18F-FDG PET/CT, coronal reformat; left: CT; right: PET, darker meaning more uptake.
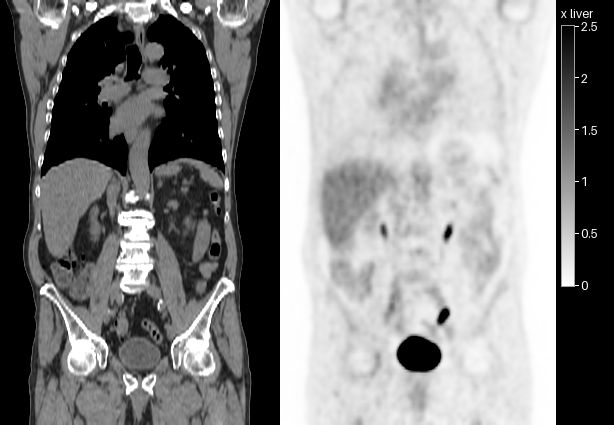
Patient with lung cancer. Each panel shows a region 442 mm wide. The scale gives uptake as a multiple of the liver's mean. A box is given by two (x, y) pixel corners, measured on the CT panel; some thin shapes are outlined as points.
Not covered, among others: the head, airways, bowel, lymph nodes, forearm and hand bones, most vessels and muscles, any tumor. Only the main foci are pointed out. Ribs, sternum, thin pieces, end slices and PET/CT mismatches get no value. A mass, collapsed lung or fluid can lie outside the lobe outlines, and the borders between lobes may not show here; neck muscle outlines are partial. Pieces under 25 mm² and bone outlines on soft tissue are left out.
The plane lies in the middle of the trunk.
Left adrenal at (157, 178)-(162, 186). The right adrenal is at (113, 175)-(115, 180). Bladder, (119, 337)-(160, 368), peak above the display maximum of 2.5 x liver. Left kidney at (186, 219)-(188, 224). Right kidney at (91, 206)-(98, 240). Liver (40, 159)-(112, 255): here 1.1 times the whole liver's mean. The lower lobe of the left lung is at (149, 109)-(223, 171), about 0.2 x liver. Lower lobe of the right lung (42, 109)-(126, 174): about 0.4 x liver. Middle lobe of the right lung (50, 94)-(105, 136): about 0.3 x liver. The upper lobe of the left lung is at (147, 16)-(216, 121), about 0.3 x liver. The upper lobe of the right lung is at (56, 19)-(131, 99), about 0.3 x liver. Pancreas at (181, 187)-(188, 193). The spleen is at outline (178, 159) (199, 159) (200, 162) (204, 162) (205, 166) (217, 172) (221, 178) (221, 186) (211, 186) (208, 180) (203, 180) (199, 168) (191, 165) (190, 161) (178, 161). Stomach with its contents at (156, 162)-(179, 177). Left atrium (116, 97)-(147, 127): about 0.8 x liver. Aorta, (128, 131)-(149, 196) and (145, 44)-(163, 58), about 0.6 x liver. Left iliac artery: (158, 300)-(164, 311). The left external iliac artery is at (164, 325)-(170, 327). The right iliac artery is at (109, 297)-(121, 315). Left iliac vein, (146, 284)-(160, 299), about 0.8 x liver. Left external iliac vein: (166, 325)-(173, 340). Right iliac vein at (110, 278)-(119, 299) and (103, 312)-(109, 324). IVC: (106, 181)-(119, 218). Pulmonary artery, (100, 81)-(128, 99) and (144, 72)-(166, 83), about 0.8 x liver. Left gluteus medius, (224, 297)-(239, 355), about 0.2 x liver. Right gluteus medius, (38, 309)-(51, 355), about 0.2 x liver. Left gluteus minimus (212, 303)-(229, 358): about 0.2 x liver. The right gluteus minimus is at (50, 303)-(63, 355), about 0.3 x liver. The left iliopsoas muscle is at outline (159, 237) (163, 237) (178, 266) (178, 274) (184, 294) (184, 305) (187, 306) (191, 300) (203, 300) (212, 291) (206, 305) (198, 312) (196, 318) (192, 319) (189, 327) (183, 333) (176, 333) (174, 330) (170, 312) (161, 293) (156, 255) and (203, 384)-(213, 402), about 0.2 x liver. Right iliopsoas muscle outline (109, 237) (114, 247) (114, 265) (109, 284) (107, 305) (102, 312) (99, 330) (97, 333) (91, 333) (85, 327) (84, 322) (77, 315) (74, 315) (71, 308) (68, 308) (64, 300) (67, 300) (72, 306) (80, 306) (81, 309) (89, 308) (91, 302) (90, 278) (96, 268) (104, 244) (109, 240) and (62, 378)-(76, 402): about 0.4 x liver. Left iliac bone and acetabulum outline (221, 278) (231, 281) (233, 290) (228, 290) (214, 306) (208, 325) (207, 346) (193, 346) (185, 355) (181, 356) (178, 368) (173, 368) (171, 355) (173, 341) (176, 340) (176, 337) (180, 337) (181, 334) (185, 334) (193, 322) (196, 321) (197, 316) (200, 315) (204, 306) (213, 296): about 0.4 x liver. The left pubis is at (142, 375)-(155, 393), about 0.5 x liver. The right iliac bone and acetabulum are at outline (44, 284) (53, 284) (62, 302) (82, 322) (86, 330) (90, 331) (91, 334) (95, 334) (96, 337) (101, 337) (101, 340) (104, 341) (108, 350) (108, 361) (104, 368) (98, 365) (96, 355) (86, 352) (85, 349) (73, 349) (61, 309) (53, 299) (45, 296) (44, 293) (40, 293), about 0.5 x liver. The right pubis is at (123, 375)-(137, 393), about 0.6 x liver. Sacrum at (126, 287)-(129, 290). The left clavicle is at (181, 3)-(190, 11). The right clavicle is at (86, 3)-(96, 8). Left femur, (184, 347)-(214, 374), about 0.1 x liver. The right femur is at (68, 347)-(96, 374), about 0.3 x liver. Left humerus, (217, 0)-(247, 27), about 0.3 x liver. The right humerus is at (37, 0)-(67, 27), about 0.3 x liver. Right scapula: (73, 6)-(77, 11) and (51, 25)-(56, 27). Vertebrae (parts of five levels), (127, 0)-(162, 21) and (126, 209)-(145, 215) and (126, 219)-(150, 240) and (122, 244)-(148, 261) and (122, 266)-(150, 283), about 0.6 x liver. The right ribs are at (95, 3)-(125, 21) and (72, 34)-(79, 40) and (62, 56)-(66, 65) and (57, 75)-(61, 80) and (53, 87)-(57, 93) and (47, 100)-(52, 108) and (46, 112)-(50, 124) and (44, 131)-(49, 143) and (38, 156)-(43, 168) and (36, 187)-(38, 196). The left ribs are at (161, 0)-(175, 15) and (193, 31)-(200, 40) and (207, 53)-(211, 61) and (211, 69)-(215, 77) and (214, 84)-(219, 90) and (215, 97)-(220, 102) and (216, 112)-(220, 118) and (219, 128)-(222, 136) and (222, 150)-(225, 161) and (225, 178)-(228, 190) and (225, 212)-(228, 221).
There is also increased uptake at (158, 309)-(168, 324) and (165, 228)-(171, 236) (highest among them: peak above the display maximum of 2.5 x liver).